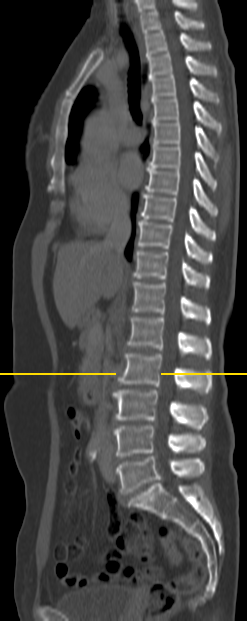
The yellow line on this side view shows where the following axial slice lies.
Level: L2.
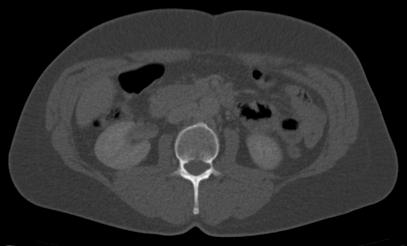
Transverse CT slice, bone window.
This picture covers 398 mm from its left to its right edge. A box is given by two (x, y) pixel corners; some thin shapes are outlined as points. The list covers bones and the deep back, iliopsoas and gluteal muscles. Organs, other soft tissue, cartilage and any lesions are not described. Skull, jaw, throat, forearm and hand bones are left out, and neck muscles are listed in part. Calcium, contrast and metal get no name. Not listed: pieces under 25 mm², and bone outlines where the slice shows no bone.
On this slice:
L2: (173, 122)-(219, 213)
Left paraspinal muscles: (201, 177)-(266, 221)
Right paraspinal muscles: (119, 180)-(191, 221)
Left psoas muscle: (221, 131)-(237, 165)
Right psoas muscle: (158, 135)-(171, 167)